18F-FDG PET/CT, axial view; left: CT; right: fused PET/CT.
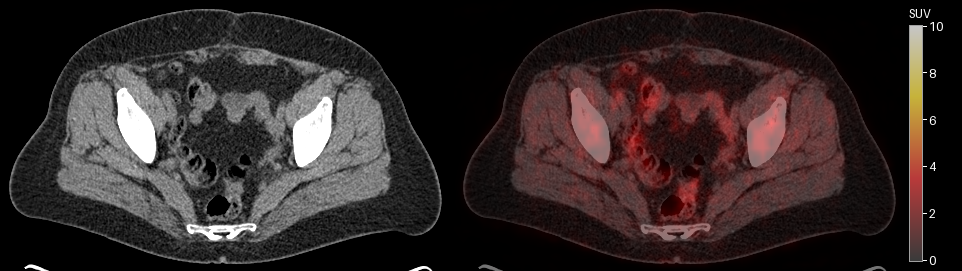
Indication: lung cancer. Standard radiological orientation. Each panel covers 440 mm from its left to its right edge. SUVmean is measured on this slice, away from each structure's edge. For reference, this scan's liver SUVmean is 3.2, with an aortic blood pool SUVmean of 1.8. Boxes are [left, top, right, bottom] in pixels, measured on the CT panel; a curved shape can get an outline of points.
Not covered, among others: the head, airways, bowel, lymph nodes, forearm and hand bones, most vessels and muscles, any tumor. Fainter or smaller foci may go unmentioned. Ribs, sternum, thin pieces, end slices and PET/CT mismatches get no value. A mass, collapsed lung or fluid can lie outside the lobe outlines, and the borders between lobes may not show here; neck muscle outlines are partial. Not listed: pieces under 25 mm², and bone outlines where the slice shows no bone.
Pelvic level.
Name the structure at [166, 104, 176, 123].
Right external iliac vein.
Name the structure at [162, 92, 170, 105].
Right external iliac artery.
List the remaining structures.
Right ilium: [117, 89, 154, 162]; SUVmean 1.6
Right gluteus minimus: outline 98,86 107,89 114,127 133,156 114,147 101,134 94,110; SUVmean 1.1
Left gluteus minimus: [325, 95, 350, 159]; SUVmean 1.4
Right gluteus maximus: outline 66,151 156,195 181,223 181,233 174,236 166,233 139,214 66,188 58,176; SUVmean 0.8
Left external iliac artery: [277, 100, 285, 113]
Sacrum: [186, 223, 256, 239]
Right iliopsoas: [115, 69, 164, 125]; SUVmean 1.1
Left ilium: [294, 97, 331, 165]; SUVmean 2.0
Left external iliac vein: [274, 112, 284, 134]
Left gluteus medius: [315, 92, 381, 174]; SUVmean 1.1
Left iliopsoas: [286, 74, 336, 120]; SUVmean 1.2
Left gluteus maximus: outline 377,161 384,161 387,168 387,183 378,193 323,208 279,233 266,234 263,231 269,215 309,184 367,168; SUVmean 0.8
Right gluteus medius: [69, 88, 105, 160]; SUVmean 1.0